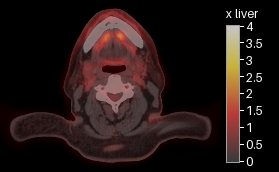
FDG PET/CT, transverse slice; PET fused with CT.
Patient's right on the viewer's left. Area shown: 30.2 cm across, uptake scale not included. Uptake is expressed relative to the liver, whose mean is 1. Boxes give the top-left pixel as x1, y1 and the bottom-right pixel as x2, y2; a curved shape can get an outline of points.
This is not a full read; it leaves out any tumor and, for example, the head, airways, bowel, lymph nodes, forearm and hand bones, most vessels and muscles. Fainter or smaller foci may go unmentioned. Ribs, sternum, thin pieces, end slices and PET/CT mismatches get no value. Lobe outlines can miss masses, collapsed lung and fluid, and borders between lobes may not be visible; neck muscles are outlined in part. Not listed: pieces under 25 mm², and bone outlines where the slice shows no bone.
Level of the upper cervical spine.
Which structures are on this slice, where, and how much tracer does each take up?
Cervical vertebra x1=94 y1=75 x2=134 y2=112: mean uptake 0.5 times the liver's.
Focal uptake at the level of the upper neck, over 4 cm in front of the spine, near the midline, at x1=116 y1=32 x2=124 y2=40: peak uptake 2.4 times the liver's mean. A focus of increased uptake lies at the level of the upper neck, over 4 cm in front of the spine, at x1=100 y1=33 x2=109 y2=44; peak uptake 2.2 times the liver's mean.